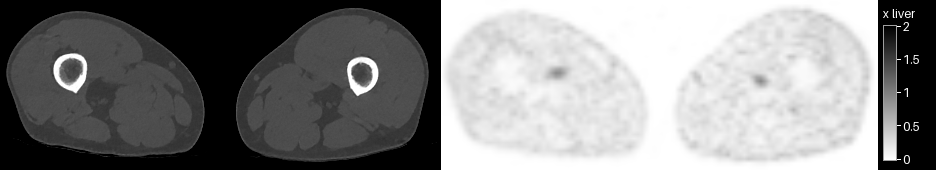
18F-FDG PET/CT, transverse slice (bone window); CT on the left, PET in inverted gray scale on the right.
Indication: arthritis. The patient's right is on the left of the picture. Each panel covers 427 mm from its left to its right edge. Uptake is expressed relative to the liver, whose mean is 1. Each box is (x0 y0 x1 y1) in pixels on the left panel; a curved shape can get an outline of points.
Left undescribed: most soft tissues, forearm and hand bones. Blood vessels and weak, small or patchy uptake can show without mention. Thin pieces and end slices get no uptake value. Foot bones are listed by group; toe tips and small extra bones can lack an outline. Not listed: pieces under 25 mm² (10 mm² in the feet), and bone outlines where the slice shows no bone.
The slice passes through the thighs.
Anatomy and uptake:
Left femur: (346 55 379 94); mean uptake 0.1 times the liver's
Right femur: (53 52 87 93); mean uptake 0.1 times the liver's